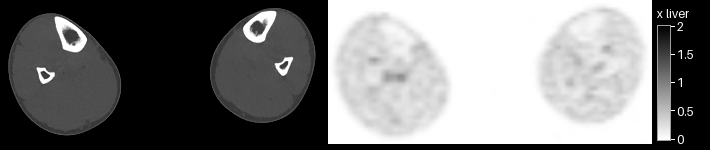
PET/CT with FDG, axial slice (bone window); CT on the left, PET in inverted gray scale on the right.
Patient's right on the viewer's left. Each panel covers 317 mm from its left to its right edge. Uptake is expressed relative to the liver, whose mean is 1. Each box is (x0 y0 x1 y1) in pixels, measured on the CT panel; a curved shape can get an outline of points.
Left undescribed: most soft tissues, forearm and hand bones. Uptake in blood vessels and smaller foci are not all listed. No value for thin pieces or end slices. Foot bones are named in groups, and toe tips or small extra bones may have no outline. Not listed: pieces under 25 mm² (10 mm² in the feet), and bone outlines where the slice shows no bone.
Lower legs.
Left fibula: (275 56 293 75). The right fibula is at (36 65 55 83). The left tibia is at (243 9 277 43), mean uptake 0.1 times the liver's. The right tibia is at (54 15 87 52), mean uptake 0.1 times the liver's.